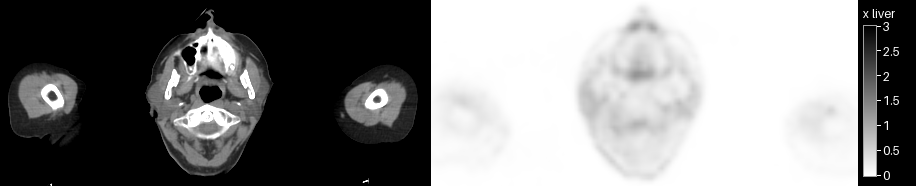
18F-FDG PET/CT, axial view; CT on the left, PET in inverted gray scale on the right.
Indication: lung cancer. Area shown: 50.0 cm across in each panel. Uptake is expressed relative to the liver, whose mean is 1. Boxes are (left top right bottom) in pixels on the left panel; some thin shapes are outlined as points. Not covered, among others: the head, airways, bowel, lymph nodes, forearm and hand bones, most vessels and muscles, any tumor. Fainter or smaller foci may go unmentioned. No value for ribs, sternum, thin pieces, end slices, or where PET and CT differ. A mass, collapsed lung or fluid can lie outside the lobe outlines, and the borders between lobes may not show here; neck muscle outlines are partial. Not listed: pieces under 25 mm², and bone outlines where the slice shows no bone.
Level of the upper cervical spine.
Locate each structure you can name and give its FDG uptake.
Left humerus, (366 89 387 108), mean uptake 0.1 times the liver's. Right humerus, (41 84 62 108), mean uptake 0.2 times the liver's. Cervical vertebrae (parts of two levels): (174 105 239 127) and (202 112 212 121) and (211 134 218 137).